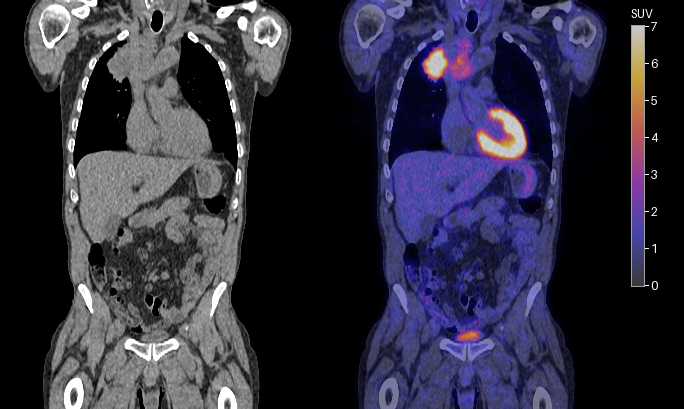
[18F]FDG PET/CT, coronal view; left: CT; right: fused PET/CT.
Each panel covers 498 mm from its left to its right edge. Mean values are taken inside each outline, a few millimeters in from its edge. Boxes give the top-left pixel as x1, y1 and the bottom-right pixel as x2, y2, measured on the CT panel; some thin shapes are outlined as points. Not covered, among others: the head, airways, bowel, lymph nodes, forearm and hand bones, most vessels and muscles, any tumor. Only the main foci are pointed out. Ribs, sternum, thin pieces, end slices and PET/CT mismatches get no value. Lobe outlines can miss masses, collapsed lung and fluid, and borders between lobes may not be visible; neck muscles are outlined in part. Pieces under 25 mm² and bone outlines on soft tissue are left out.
The plane lies in the middle of the trunk.
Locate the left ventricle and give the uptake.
At x1=161 y1=111 x2=206 y2=151; mean SUV 4.6, well above the liver.
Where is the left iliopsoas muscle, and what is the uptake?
At x1=190 y1=289 x2=214 y2=363; mean SUV 0.8.
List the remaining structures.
Liver: x1=77 y1=150 x2=201 y2=243; mean SUV 1.5
Right gluteus minimus: x1=79 y1=298 x2=85 y2=322
Lower lobe of the left lung: x1=223 y1=146 x2=237 y2=168
Left lobe of the thyroid: x1=164 y1=9 x2=172 y2=22
Left scapula: x1=238 y1=17 x2=246 y2=29; mean SUV 0.8
Upper lobe of the left lung: x1=178 y1=36 x2=235 y2=151; mean SUV 0.4, well below the liver
Left humerus: x1=254 y1=17 x2=280 y2=46; mean SUV 0.5
Lower lobe of the right lung: x1=74 y1=137 x2=125 y2=164; mean SUV 0.4, well below the liver
Upper lobe of the right lung: x1=82 y1=54 x2=130 y2=104; mean SUV 0.4, well below the liver
Right scapula: x1=71 y1=4 x2=89 y2=18 and x1=51 y1=0 x2=68 y2=5; mean SUV 0.9
Bladder: x1=141 y1=330 x2=167 y2=342; SUV up to 5.3 here
Portal or splenic vein: x1=134 y1=180 x2=139 y2=185
Left gluteus medius: x1=225 y1=313 x2=230 y2=322
Right pubis: x1=125 y1=338 x2=149 y2=359; mean SUV 1.2
Middle lobe of the right lung: x1=76 y1=103 x2=129 y2=142; mean SUV 0.5, well below the liver
Right clavicle: x1=68 y1=0 x2=96 y2=7
Left pubis: x1=152 y1=338 x2=177 y2=361; mean SUV 1.2
Right humerus: x1=39 y1=4 x2=69 y2=48; mean SUV 0.4
Right ventricle: x1=154 y1=143 x2=168 y2=151
Right atrium: x1=126 y1=105 x2=158 y2=151; mean SUV 1.1, below the liver
Pancreas: x1=145 y1=197 x2=189 y2=224; mean SUV 1.1, below the liver
Aorta: x1=147 y1=84 x2=169 y2=119 and x1=154 y1=49 x2=179 y2=74; mean SUV 1.2, below the liver
Stomach with its contents: x1=194 y1=159 x2=221 y2=196; mean SUV 1.6, similar to the liver
Right lobe of the thyroid: x1=143 y1=9 x2=151 y2=20
Left femur: x1=218 y1=386 x2=235 y2=408; mean SUV 0.4
Heart muscle: outline 178,107 185,107 195,111 207,126 212,145 206,153 199,157 188,157 187,155 172,153 161,142 161,129 163,129 167,140 186,152 200,152 207,145 206,135 202,126 188,113 174,112 174,109; above the display maximum of SUV 7
Left external iliac or femoral artery: x1=183 y1=321 x2=188 y2=329
Left external iliac or femoral vein: x1=178 y1=325 x2=186 y2=337
Right femur: x1=64 y1=377 x2=82 y2=408; mean SUV 0.5
Left gluteus minimus: x1=217 y1=295 x2=224 y2=324
Left iliac bone: outline 221,281 224,281 226,286 219,295 211,314 213,293; mean SUV 1.1
Left clavicle: x1=217 y1=8 x2=232 y2=18 and x1=243 y1=2 x2=255 y2=12; mean SUV 0.5
Right iliac bone: x1=78 y1=283 x2=91 y2=312; mean SUV 1.0
Gallbladder: x1=103 y1=214 x2=120 y2=239; mean SUV 0.9, below the liver
Right external iliac or femoral vein: x1=117 y1=323 x2=124 y2=337
Right external iliac or femoral artery: x1=115 y1=319 x2=119 y2=325
Pulmonary artery: x1=157 y1=79 x2=177 y2=97; mean SUV 1.1, below the liver
Right ribs: x1=117 y1=30 x2=127 y2=40 and x1=102 y1=43 x2=109 y2=50 and x1=89 y1=58 x2=96 y2=68 and x1=82 y1=77 x2=87 y2=89 and x1=77 y1=99 x2=81 y2=112 and x1=72 y1=120 x2=77 y2=130 and x1=68 y1=139 x2=73 y2=151 and x1=68 y1=163 x2=73 y2=177 and x1=70 y1=189 x2=77 y2=202
Right iliopsoas muscle: x1=86 y1=295 x2=111 y2=367; mean SUV 0.8
Left ribs: x1=188 y1=32 x2=196 y2=42 and x1=205 y1=45 x2=210 y2=52 and x1=218 y1=62 x2=224 y2=70 and x1=225 y1=81 x2=230 y2=89 and x1=230 y1=99 x2=234 y2=112 and x1=235 y1=122 x2=239 y2=132 and x1=237 y1=143 x2=242 y2=155 and x1=236 y1=169 x2=240 y2=183 and x1=233 y1=197 x2=236 y2=207
Increased uptake in the chest, right of the midline covers x1=107 y1=47 x2=152 y2=78 (peak above the display maximum of SUV 7). Focal uptake in the chest, near the midline, at x1=148 y1=41 x2=154 y2=48: SUV up to 3.3 here.